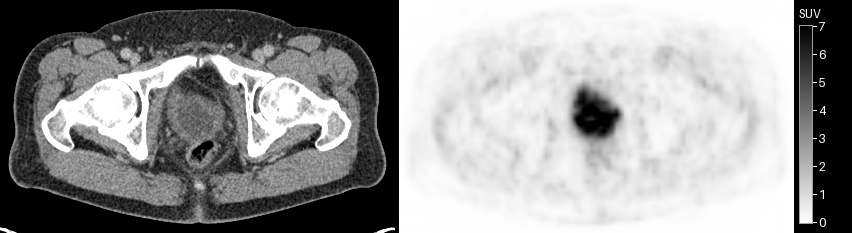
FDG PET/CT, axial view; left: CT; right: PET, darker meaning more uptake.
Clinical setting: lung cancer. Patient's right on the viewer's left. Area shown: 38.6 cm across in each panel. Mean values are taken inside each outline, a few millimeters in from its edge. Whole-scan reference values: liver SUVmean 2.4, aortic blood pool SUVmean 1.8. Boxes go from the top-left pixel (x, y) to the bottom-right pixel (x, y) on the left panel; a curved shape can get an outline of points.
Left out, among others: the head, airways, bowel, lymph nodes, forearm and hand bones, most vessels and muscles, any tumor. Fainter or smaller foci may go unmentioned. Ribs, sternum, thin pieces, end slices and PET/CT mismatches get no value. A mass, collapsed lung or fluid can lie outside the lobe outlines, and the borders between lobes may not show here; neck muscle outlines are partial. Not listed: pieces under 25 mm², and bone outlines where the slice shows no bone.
Pelvis.
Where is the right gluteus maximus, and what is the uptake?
At (44, 150) to (180, 205); mean SUV 0.7.
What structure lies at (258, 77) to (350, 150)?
Left femur, mean SUV 0.5.
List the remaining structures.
Bladder: (167, 90) to (224, 128); peak above the display maximum of SUV 7
Left acetabulum, superior pubic ramus and ischium: outline (209, 55) (224, 56) (245, 69) (271, 73) (268, 85) (265, 83) (255, 89) (252, 106) (256, 112) (285, 127) (285, 131) (261, 154) (250, 155) (247, 148) (249, 121) (244, 90) (235, 83) (225, 82) (208, 60) (199, 62); mean SUV 0.4
Left femoral artery: (264, 44) to (274, 55)
Left iliopsoas muscle: (273, 50) to (318, 89); mean SUV 1.0
Left gluteus maximus: (215, 147) to (352, 202); mean SUV 0.7
Right femoral artery: (121, 49) to (131, 58)
Left femoral vein: (252, 49) to (264, 63)
Right acetabulum, ischium and pubis: outline (187, 55) (194, 58) (194, 65) (179, 72) (168, 85) (159, 86) (149, 93) (144, 124) (146, 157) (135, 157) (115, 138) (101, 132) (105, 127) (131, 121) (141, 111) (141, 96) (118, 80) (119, 76) (151, 70) (169, 59); mean SUV 0.5
Right femur: (42, 78) to (136, 151); mean SUV 0.5
Right iliopsoas muscle: (87, 52) to (118, 71); mean SUV 0.6
Right femoral vein: (130, 53) to (140, 63)